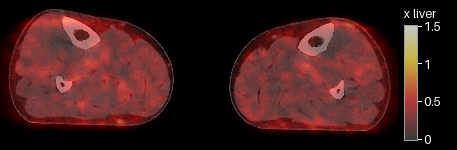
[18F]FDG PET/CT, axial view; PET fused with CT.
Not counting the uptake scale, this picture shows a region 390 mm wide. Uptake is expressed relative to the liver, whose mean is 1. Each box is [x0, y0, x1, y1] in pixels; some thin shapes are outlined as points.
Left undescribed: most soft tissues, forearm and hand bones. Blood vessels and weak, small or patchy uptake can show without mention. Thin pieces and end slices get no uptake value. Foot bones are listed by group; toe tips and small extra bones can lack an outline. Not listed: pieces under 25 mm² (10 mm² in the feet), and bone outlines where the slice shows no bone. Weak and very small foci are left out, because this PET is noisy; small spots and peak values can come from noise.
Lower legs.
Left fibula at [329, 80, 344, 99]. The right fibula is at [56, 75, 72, 92]. The left tibia is at [299, 23, 335, 56], mean uptake 0.2 times the liver's. The right tibia is at [62, 17, 100, 49], mean uptake 0.3 times the liver's.